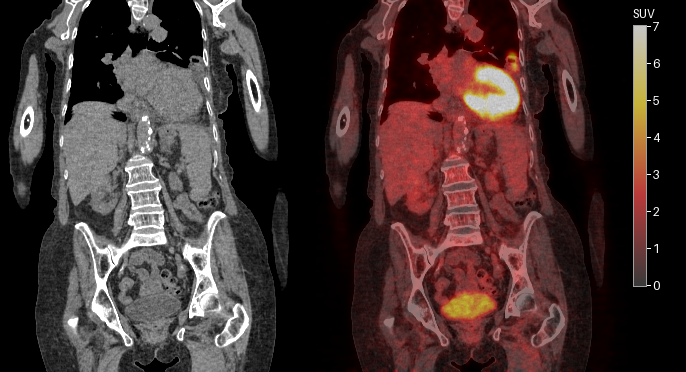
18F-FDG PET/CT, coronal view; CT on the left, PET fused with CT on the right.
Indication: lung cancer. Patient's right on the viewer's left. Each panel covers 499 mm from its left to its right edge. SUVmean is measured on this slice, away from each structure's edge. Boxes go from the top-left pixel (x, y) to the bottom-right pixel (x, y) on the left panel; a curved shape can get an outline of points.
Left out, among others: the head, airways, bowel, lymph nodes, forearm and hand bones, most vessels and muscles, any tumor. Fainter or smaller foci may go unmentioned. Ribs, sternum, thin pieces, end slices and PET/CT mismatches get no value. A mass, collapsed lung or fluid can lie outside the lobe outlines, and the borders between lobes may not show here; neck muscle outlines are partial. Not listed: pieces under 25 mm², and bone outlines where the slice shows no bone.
The plane lies in the middle of the trunk.
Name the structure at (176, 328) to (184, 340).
Left ischiopubic ramus and ischium.
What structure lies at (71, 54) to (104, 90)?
Middle lobe of the right lung, mean SUV 0.5.
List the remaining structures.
Right kidney: (90, 176) to (117, 214); mean SUV 2.1
Left gluteus medius: (214, 220) to (245, 300); mean SUV 0.7
Left iliac bone and acetabulum: outline (214, 211) (220, 211) (226, 215) (218, 221) (217, 227) (213, 231) (209, 253) (210, 272) (217, 292) (201, 300) (201, 305) (204, 309) (203, 315) (190, 317) (188, 314) (190, 313) (190, 304) (197, 278) (185, 251) (188, 246) (199, 249) (204, 248) (209, 238) (208, 223); mean SUV 1.2
Left ribs: (195, 2) to (201, 13) and (202, 29) to (205, 40) and (202, 50) to (207, 65) and (204, 78) to (208, 90) and (206, 102) to (211, 116) and (213, 128) to (217, 139) and (214, 151) to (217, 167)
Spleen: (169, 124) to (211, 200); mean SUV 1.7
Heart muscle: outline (170, 66) (179, 68) (198, 90) (201, 105) (197, 112) (190, 115) (191, 117) (195, 116) (193, 120) (188, 118) (187, 115) (179, 118) (172, 117) (154, 107) (149, 101) (149, 96) (152, 95) (168, 111) (189, 111) (197, 103) (198, 100) (188, 84) (177, 73) (161, 73) (163, 69); above the display maximum of SUV 7
Left gluteus minimus: outline (213, 253) (215, 254) (218, 275) (228, 293) (227, 298) (223, 297) (216, 287) (216, 281) (211, 271) (210, 261)
Upper lobe of the right lung: (74, 0) to (129, 58); mean SUV 0.5
Right ribs: (82, 1) to (88, 10) and (71, 29) to (76, 39) and (68, 54) to (72, 68) and (66, 79) to (70, 92) and (62, 106) to (65, 115) and (60, 136) to (62, 146) and (65, 170) to (67, 178)
Right adrenal: (118, 149) to (123, 161)
Left femur: (215, 303) to (248, 346) and (200, 293) to (221, 311); mean SUV 0.6
Left adrenal: (159, 144) to (165, 150)
Left kidney: (169, 173) to (182, 190); mean SUV 1.8
Left humerus: (246, 69) to (260, 112); mean SUV 0.6
Right gluteus medius: (71, 230) to (88, 288); mean SUV 0.8
Left iliopsoas muscle: (192, 232) to (206, 245)
Right psoas muscle: (112, 190) to (126, 231); mean SUV 1.2
Bladder: (125, 294) to (179, 321); SUV up to 5.2 here
Right iliacus muscle: (96, 236) to (105, 246)
Right gluteus maximus: (66, 268) to (79, 313) and (77, 341) to (91, 371); mean SUV 0.8
Sacrum: outline (157, 231) (163, 232) (165, 242) (132, 245) (121, 252) (117, 262) (113, 262) (112, 247) (110, 245) (120, 249) (126, 245) (132, 232) (148, 234); mean SUV 1.7
Left scapula: outline (204, 0) (211, 4) (220, 3) (222, 0) (234, 0) (218, 13) (218, 19) (224, 23) (223, 27) (213, 24) (212, 10); mean SUV 1.2
Lower lobe of the right lung: (68, 66) to (121, 107) and (100, 31) to (128, 55) and (115, 113) to (125, 118) and (65, 109) to (68, 115); mean SUV 0.6
Left ventricle: (152, 73) to (197, 110); mean SUV 5.6
Left atrium: (121, 57) to (160, 92); mean SUV 2.0
Right gluteus minimus: (89, 270) to (93, 283)
Aorta: (136, 116) to (151, 150) and (143, 14) to (159, 28); mean SUV 1.6
IVC: (116, 123) to (126, 148) and (116, 96) to (131, 110)
Stomach with its contents: (158, 127) to (174, 147); mean SUV 1.5
Right scapula: outline (66, 0) (73, 0) (75, 2) (83, 0) (77, 2) (73, 7) (67, 22) (68, 35) (66, 38) (62, 38) (61, 35) (67, 29) (66, 21) (71, 10) (71, 5) (66, 2)
Vertebrae (parts of six levels): (130, 0) to (147, 8) and (132, 8) to (144, 18) and (130, 155) to (143, 160) and (124, 163) to (156, 185) and (127, 186) to (160, 208) and (129, 211) to (163, 228); mean SUV 1.8
Pulmonary artery: (152, 28) to (165, 40); mean SUV 1.4
Left psoas muscle: outline (163, 187) (166, 191) (174, 214) (180, 221) (179, 225) (176, 225) (173, 222) (171, 214) (169, 213) (167, 204) (163, 198)
Liver: (63, 113) to (118, 204); mean SUV 1.9
Right iliac bone, acetabulum and ischium: outline (80, 222) (88, 228) (93, 242) (99, 249) (109, 246) (111, 250) (109, 257) (114, 266) (107, 274) (105, 286) (117, 314) (121, 330) (131, 338) (131, 345) (126, 345) (122, 334) (108, 326) (91, 308) (94, 291) (96, 290) (94, 263) (82, 233) (74, 227) (75, 224); mean SUV 1.0
Right femur: (68, 317) to (76, 331)
Right humerus: (20, 106) to (33, 137); mean SUV 0.6
Upper lobe of the left lung: (152, 0) to (201, 64); mean SUV 0.6
There is a focus of increased uptake in the chest, left of the midline, next to the upper lobe of the left lung and a left rib (SUV up to 4.8 here), at (191, 51) to (201, 73). A focus of increased uptake lies in the chest, right of the midline, at (107, 105) to (111, 107); SUV up to 2.7 here.